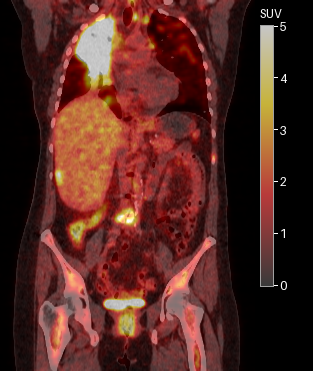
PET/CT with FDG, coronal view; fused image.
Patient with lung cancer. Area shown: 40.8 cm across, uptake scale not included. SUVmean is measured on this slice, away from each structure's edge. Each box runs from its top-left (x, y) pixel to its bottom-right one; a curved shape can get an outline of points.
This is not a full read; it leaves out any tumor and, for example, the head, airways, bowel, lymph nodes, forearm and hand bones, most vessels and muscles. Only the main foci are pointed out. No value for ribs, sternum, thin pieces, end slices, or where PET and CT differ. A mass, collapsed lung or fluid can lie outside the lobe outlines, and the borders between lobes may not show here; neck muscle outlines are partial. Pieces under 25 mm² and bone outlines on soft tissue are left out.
The plane lies in the middle of the trunk.
On this slice:
- Urinary bladder: (139, 302) to (144, 304)
- Liver: (54, 94) to (128, 211); SUVmean 2.5
- Left lower lobe: (159, 79) to (209, 121); SUVmean 0.6, well below the liver
- Right lower lobe: outline (84, 84) (90, 89) (83, 95) (71, 98) (58, 110) (63, 88) (73, 90) and outline (98, 86) (103, 86) (104, 88) (105, 86) (112, 86) (114, 88) (112, 93) (118, 105) (120, 117) (117, 117) (110, 110) (109, 105) (112, 102) (112, 97) (106, 95) (101, 98) (96, 93) (95, 88); SUVmean 1.1, below the liver
- Right middle lobe: (63, 73) to (84, 89)
- Left upper lobe: (147, 11) to (203, 89); SUVmean 1.0, below the liver
- Right upper lobe: (66, 60) to (83, 76)
- Pancreas: (155, 137) to (175, 151); SUVmean 1.9, below the liver
- Stomach: (146, 112) to (195, 138); SUVmean 0.8, well below the liver
- Myocardium: outline (160, 71) (175, 77) (178, 86) (177, 96) (161, 108) (149, 108) (143, 102) (143, 97) (149, 101) (161, 101) (171, 91) (171, 84) (168, 80) (157, 78) (156, 75); SUVmean 0.9, well below the liver
- Left atrium: (117, 67) to (153, 96); SUVmean 1.2, below the liver
- Right atrium: (117, 86) to (130, 102); SUVmean 1.5, below the liver
- Left ventricle: (146, 77) to (170, 100); SUVmean 1.0, below the liver
- Aorta: (132, 154) to (142, 213) and (126, 34) to (144, 46) and (136, 142) to (138, 145); SUVmean 1.8, below the liver
- Left common iliac artery: (134, 217) to (142, 233)
- Left iliac artery: (154, 255) to (158, 261)
- Right iliac artery: outline (117, 230) (119, 230) (119, 233) (114, 238) (114, 241) (109, 245) (102, 258) (101, 253) (103, 252) (106, 242) (108, 241) (110, 236) (114, 236) (117, 233)
- Left iliac vein: (123, 225) to (132, 233) and (156, 262) to (161, 271)
- Right iliac vein: (110, 223) to (119, 235) and (98, 257) to (102, 263)
- Inferior vena cava: (117, 129) to (128, 166) and (119, 176) to (130, 192) and (117, 97) to (126, 110) and (121, 200) to (125, 205)
- Portal and splenic vein: (152, 141) to (156, 147)
- Pulmonary artery: (112, 47) to (150, 63); SUVmean 1.5, below the liver
- Left gluteus medius: (204, 249) to (216, 295); SUVmean 0.8
- Right gluteus medius: (35, 244) to (53, 304); SUVmean 0.9
- Left gluteus minimus: (192, 257) to (203, 297); SUVmean 0.8
- Right gluteus minimus: (47, 255) to (64, 301); SUVmean 0.7
- Left iliopsoas: (157, 244) to (201, 278); SUVmean 0.8
- Right iliopsoas: outline (98, 230) (101, 230) (100, 254) (86, 273) (80, 274) (63, 258) (61, 251) (74, 259) (83, 260) (87, 242); SUVmean 0.9
- Left ilium and acetabulum: outline (207, 236) (211, 236) (214, 243) (203, 251) (189, 275) (187, 281) (188, 293) (186, 295) (178, 293) (168, 300) (166, 308) (169, 311) (170, 318) (164, 318) (162, 321) (159, 319) (159, 315) (162, 310) (162, 294) (167, 283) (171, 277) (180, 272) (195, 258); SUVmean 1.9
- Left ischium: (151, 330) to (156, 344)
- Right ilium, acetabulum and ischium: outline (45, 229) (50, 230) (51, 239) (62, 258) (83, 279) (90, 327) (97, 334) (97, 344) (95, 346) (90, 344) (89, 334) (85, 331) (81, 322) (75, 318) (75, 313) (79, 310) (80, 305) (74, 299) (68, 299) (63, 293) (66, 288) (66, 281) (62, 264) (51, 247) (40, 239) (41, 232); SUVmean 1.6
- Left clavicle: (164, 0) to (171, 5)
- Right clavicle: (90, 4) to (97, 12)
- Left femur: (166, 294) to (205, 370); SUVmean 1.2
- Right femur: (38, 296) to (81, 370); SUVmean 1.3
- Left humerus: (207, 0) to (213, 1)
- Vertebra: (119, 212) to (133, 222)
- Right ribs: (96, 15) to (103, 20) and (81, 24) to (86, 29) and (72, 36) to (76, 42) and (66, 49) to (70, 55) and (63, 60) to (67, 68) and (60, 75) to (64, 81) and (57, 88) to (61, 95) and (56, 101) to (58, 110) and (51, 118) to (53, 126) and (49, 144) to (51, 151) and (49, 172) to (51, 177)
- Left ribs: (157, 9) to (167, 14) and (179, 19) to (185, 21) and (190, 28) to (195, 35) and (198, 43) to (203, 51) and (203, 62) to (206, 68) and (206, 79) to (209, 85) and (207, 94) to (210, 100) and (209, 109) to (211, 115) and (211, 129) to (214, 136) and (211, 156) to (214, 162)
On PET there is increased uptake at (104, 298) to (144, 308), in or next to the urinary bladder (peak above SUV 5, the top of the scale).
Increased uptake in the chest, right of the midline, next to the right lower lobe covers (74, 15) to (114, 85) (peak above SUV 5, the top of the scale). There is a focus of increased uptake at the edge of the spine (peak above SUV 5, the top of the scale), at (126, 217) to (133, 222). There is a focus of increased uptake at the edge of the spine (peak SUV 4.9 in this picture), at (116, 214) to (122, 220). A focus of increased uptake lies in the lower neck or upper chest, near the midline, at (133, 13) to (137, 20); peak SUV 4.8 in this picture. There is a focus of increased uptake in the chest, left of the midline, next to the left upper lobe (peak SUV 4.0 in this picture), at (143, 17) to (148, 21). At the edge of a vertebra, degenerative change or muscle can take up FDG; infection, inflammation or a tumor can look the same.
Further areas of uptake in the abdomen or pelvis: (121, 317) to (132, 333), (72, 227) to (81, 239), (56, 172) to (60, 181) and (121, 317) to (125, 321); brightest of these: peak above SUV 5, the top of the scale.